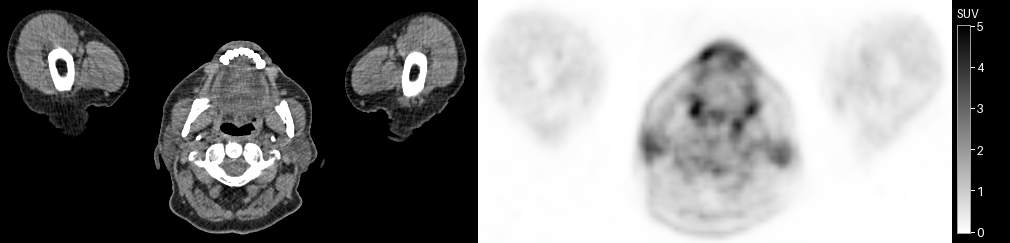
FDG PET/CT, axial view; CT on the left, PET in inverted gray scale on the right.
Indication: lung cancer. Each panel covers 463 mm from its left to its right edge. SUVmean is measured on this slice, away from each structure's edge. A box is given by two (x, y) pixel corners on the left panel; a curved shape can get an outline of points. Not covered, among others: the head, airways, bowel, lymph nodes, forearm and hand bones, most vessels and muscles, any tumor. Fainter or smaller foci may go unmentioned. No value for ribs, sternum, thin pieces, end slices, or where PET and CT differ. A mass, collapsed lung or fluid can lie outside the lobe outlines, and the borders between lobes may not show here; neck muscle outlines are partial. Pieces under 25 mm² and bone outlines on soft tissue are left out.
Level of the upper cervical spine.
Left humerus (402, 50)-(426, 95): SUVmean about 0.4. The right humerus is at (48, 46)-(73, 90), SUVmean about 0.3. Cervical vertebrae (parts of two levels) (189, 144)-(279, 185) and (226, 144)-(240, 157): SUVmean about 1.9.
There is a focus of increased uptake at the level of the upper neck, right of the midline, in front of the spine (peak SUV 4.9 in this picture), at (212, 99)-(224, 117). Focal uptake at the level of the upper neck, over 4 cm in front of the spine, near the midline, at (222, 48)-(242, 60): peak SUV 4.8 in this picture. A focus of increased uptake lies at the level of the upper neck, left of the midline, in front of the spine, at (267, 104)-(277, 115); peak SUV 4.5 in this picture. A focus of increased uptake lies at the level of the upper neck, left of the midline, in front of the spine, at (255, 120)-(263, 130); peak SUV 4.3 in this picture. There is a focus of increased uptake at the level of the upper neck, over 4 cm in front of the spine (peak SUV 3.6 in this picture), at (254, 53)-(261, 62).